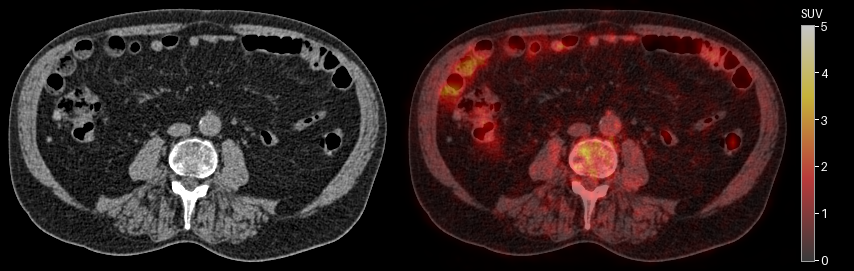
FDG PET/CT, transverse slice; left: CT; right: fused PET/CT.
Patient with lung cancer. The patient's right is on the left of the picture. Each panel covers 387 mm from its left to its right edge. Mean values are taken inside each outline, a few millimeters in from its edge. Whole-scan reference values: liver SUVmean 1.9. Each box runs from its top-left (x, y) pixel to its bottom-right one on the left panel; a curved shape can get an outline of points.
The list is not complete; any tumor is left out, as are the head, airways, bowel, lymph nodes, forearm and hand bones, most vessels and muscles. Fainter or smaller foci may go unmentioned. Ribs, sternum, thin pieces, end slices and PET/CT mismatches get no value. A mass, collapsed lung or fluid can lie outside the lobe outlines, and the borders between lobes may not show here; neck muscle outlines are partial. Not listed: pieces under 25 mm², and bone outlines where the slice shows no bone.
The slice passes through the abdomen.
Anatomy and uptake:
- Aorta: (198, 113) to (220, 135); mean SUV 1.3, below the liver
- IVC: (168, 122) to (189, 135); mean SUV 0.9, below the liver
- Left paraspinal muscles: (196, 199) to (252, 241); mean SUV 0.7
- Right paraspinal muscles: (121, 195) to (180, 238); mean SUV 0.7
- Left psoas muscle: (221, 141) to (246, 187); mean SUV 1.0
- Right psoas muscle: (132, 139) to (163, 180); mean SUV 1.2
- Vertebra: (168, 139) to (217, 177) and outline (173, 182) (177, 182) (187, 191) (194, 191) (195, 188) (206, 185) (204, 195) (195, 199) (189, 227) (185, 227) (184, 202) (173, 190); mean SUV 2.1